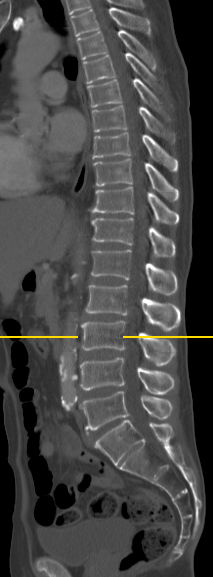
The yellow line on this side view shows where the following axial slice lies.
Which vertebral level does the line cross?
Level: L3.
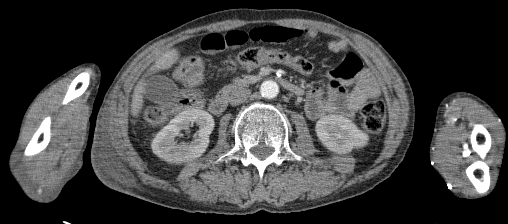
Transverse CT slice, soft-tissue window.
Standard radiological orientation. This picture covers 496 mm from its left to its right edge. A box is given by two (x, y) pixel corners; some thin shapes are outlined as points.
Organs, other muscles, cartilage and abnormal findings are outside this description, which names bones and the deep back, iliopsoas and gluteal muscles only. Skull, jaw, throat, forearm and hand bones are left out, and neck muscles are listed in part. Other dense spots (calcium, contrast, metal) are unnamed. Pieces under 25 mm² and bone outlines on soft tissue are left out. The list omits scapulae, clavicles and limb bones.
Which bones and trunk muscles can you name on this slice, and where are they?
[{"structure": "L3 vertebra", "location": "(217, 104)-(299, 175)"}, {"structure": "left deep back muscles", "location": "(268, 165)-(336, 201)"}, {"structure": "right deep back muscles", "location": "(185, 167)-(256, 203)"}, {"structure": "left psoas", "location": "(291, 113)-(313, 152)"}, {"structure": "right psoas", "location": "(217, 117)-(227, 149)"}]